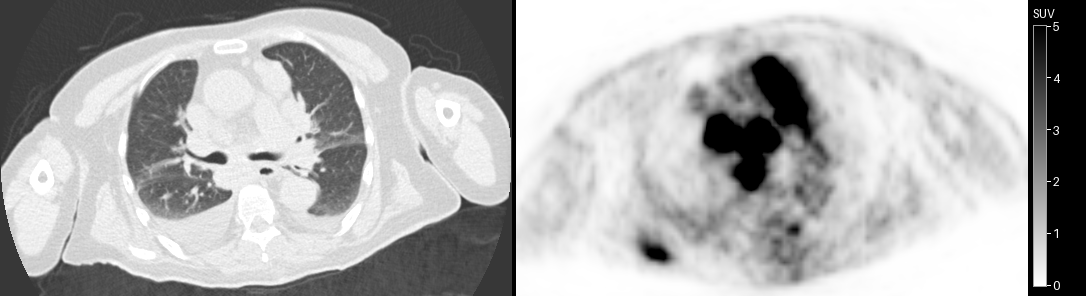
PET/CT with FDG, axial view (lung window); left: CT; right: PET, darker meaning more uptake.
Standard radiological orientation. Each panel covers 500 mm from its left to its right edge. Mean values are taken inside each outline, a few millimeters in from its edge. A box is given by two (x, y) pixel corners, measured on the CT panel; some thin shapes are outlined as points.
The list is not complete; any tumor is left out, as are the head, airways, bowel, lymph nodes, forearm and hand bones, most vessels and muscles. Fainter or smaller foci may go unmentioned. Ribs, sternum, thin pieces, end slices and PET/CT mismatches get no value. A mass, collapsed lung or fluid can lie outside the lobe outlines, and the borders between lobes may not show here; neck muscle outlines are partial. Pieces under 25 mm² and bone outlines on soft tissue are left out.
The slice passes through the chest.
On this slice:
- Left lower lobe: (307, 142)-(367, 217); SUVmean 0.7
- Right lower lobe: (135, 173)-(225, 217); SUVmean 1.2
- Left upper lobe: (261, 41)-(364, 152); SUVmean 0.6
- Right upper lobe: (126, 59)-(211, 187); SUVmean 0.8
- Aorta: (204, 71)-(253, 112) and (280, 175)-(316, 209); SUVmean 2.6
- Pulmonary artery: (255, 101)-(311, 164); SUVmean 2.4
- Left deep back muscles: (269, 236)-(308, 258); SUVmean 2.2
- Right deep back muscles: (220, 241)-(259, 263); SUVmean 1.7
- Left humerus: (436, 99)-(459, 126); SUVmean 1.1
- Right humerus: (30, 160)-(53, 192); SUVmean 1.0
- Right scapula: (132, 248)-(154, 258); no mean, as the focus overlaps it
- Sternum: (214, 39)-(246, 53)
- Vertebrae (parts of two levels): (238, 187)-(279, 248) and (263, 253)-(267, 260); SUVmean 1.8
- Right ribs: (140, 62)-(165, 89) and (118, 135)-(125, 155) and (123, 176)-(131, 192) and (137, 208)-(148, 224) and (160, 236)-(187, 258)
- Left ribs: (306, 39)-(323, 50) and (355, 88)-(364, 106) and (366, 128)-(373, 143) and (363, 164)-(371, 184) and (337, 205)-(359, 235)
Increased uptake in the chest, near the midline, next to the pulmonary artery and the aorta covers (187, 55)-(298, 192) (peak above SUV 5, the top of the scale). A focus of increased uptake lies at the edge of the right scapula, at (126, 242)-(153, 261); peak above SUV 5, the top of the scale.